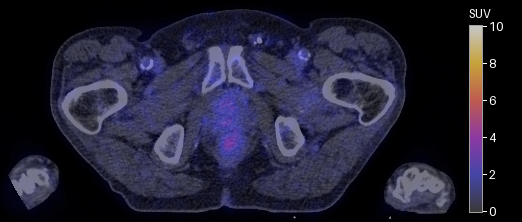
PET/CT with FDG, transverse slice; PET fused with CT.
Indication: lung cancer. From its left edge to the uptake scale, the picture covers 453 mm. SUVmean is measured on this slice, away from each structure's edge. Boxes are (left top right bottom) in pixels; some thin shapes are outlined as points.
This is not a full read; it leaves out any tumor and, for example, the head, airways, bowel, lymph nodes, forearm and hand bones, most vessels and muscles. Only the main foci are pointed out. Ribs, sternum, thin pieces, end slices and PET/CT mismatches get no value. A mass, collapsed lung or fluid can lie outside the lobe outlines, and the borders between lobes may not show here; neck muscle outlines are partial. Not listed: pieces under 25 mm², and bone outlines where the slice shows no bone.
Pelvis.
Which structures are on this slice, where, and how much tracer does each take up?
On this slice:
Left femoral artery: (299 49 309 59)
Right femoral artery: (140 57 152 68)
Left femoral vein: (290 52 296 61)
Left gluteus maximus: (257 126 370 198); SUVmean about 0.6
Right gluteus maximus: (86 137 201 195); SUVmean about 0.5
Left iliopsoas: (316 49 341 68); SUVmean about 0.5
Right iliopsoas: (111 63 135 82); SUVmean about 0.6
Left ischium: (276 116 304 156); SUVmean about 0.8
Left pubic body: (228 46 252 88); SUVmean about 1.0
Right ischium: (154 125 182 164); SUVmean about 0.7
Right pubic body: (202 46 224 95); SUVmean about 1.3
Left femur: (321 71 394 125); SUVmean about 0.4
Right femur: (62 79 127 134); SUVmean about 0.4